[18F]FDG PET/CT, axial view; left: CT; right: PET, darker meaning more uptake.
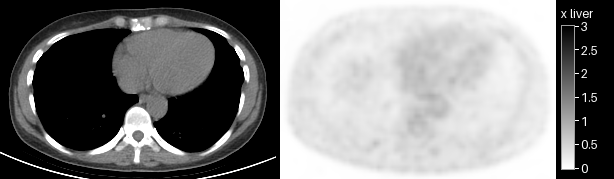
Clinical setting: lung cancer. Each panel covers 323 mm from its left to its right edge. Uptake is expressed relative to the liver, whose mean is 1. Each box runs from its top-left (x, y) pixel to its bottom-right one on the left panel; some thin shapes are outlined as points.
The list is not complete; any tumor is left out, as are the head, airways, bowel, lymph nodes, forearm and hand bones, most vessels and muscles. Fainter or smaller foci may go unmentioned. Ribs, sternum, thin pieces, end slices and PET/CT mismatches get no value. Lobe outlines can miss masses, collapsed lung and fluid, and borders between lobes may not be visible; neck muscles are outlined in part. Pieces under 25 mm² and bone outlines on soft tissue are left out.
Chest.
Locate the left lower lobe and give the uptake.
At (154, 78) to (243, 151); mean uptake 0.3 times the liver's.
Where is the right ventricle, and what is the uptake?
At (129, 29) to (190, 68); mean uptake 0.6 times the liver's.
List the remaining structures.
Right middle lobe: (43, 29) to (129, 74); mean uptake 0.2 times the liver's
Vertebrae (parts of two levels): (115, 107) to (158, 150) and (134, 148) to (138, 161)
Left ribs: (210, 28) to (229, 38) and (235, 47) to (244, 60) and (243, 67) to (248, 82) and (238, 95) to (243, 114) and outline (153, 128) (165, 142) (182, 152) (182, 154) (172, 152) (161, 146) (151, 134) and (202, 131) to (230, 155)
Left upper lobe: (198, 29) to (243, 83); mean uptake 0.2 times the liver's
Sternum: (132, 20) to (146, 30)
Left ventricle: (156, 39) to (209, 88); mean uptake 0.6 times the liver's
Myocardium: outline (191, 34) (201, 35) (211, 42) (214, 48) (212, 68) (206, 79) (192, 91) (181, 95) (164, 94) (152, 82) (150, 69) (168, 48)
Left deep back muscles: (141, 148) to (177, 163); mean uptake 0.4 times the liver's
Inferior vena cava: (119, 81) to (142, 93)
Aorta: (147, 97) to (167, 119); mean uptake 0.7 times the liver's
Right ribs: (48, 34) to (64, 44) and (33, 51) to (41, 62) and (27, 71) to (32, 85) and (30, 95) to (35, 114) and outline (121, 128) (124, 134) (114, 146) (102, 152) (93, 152) (95, 149) (109, 142) and (46, 135) to (70, 154)
Right atrium: (112, 49) to (147, 88); mean uptake 0.7 times the liver's
Right deep back muscles: (105, 147) to (133, 162); mean uptake 0.4 times the liver's
Right lower lobe: (33, 56) to (137, 150); mean uptake 0.3 times the liver's